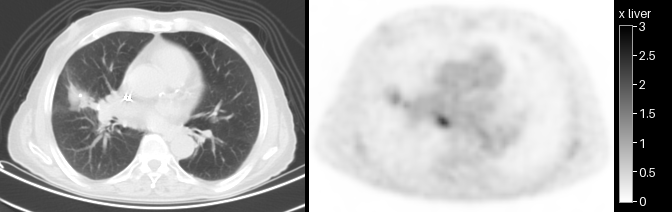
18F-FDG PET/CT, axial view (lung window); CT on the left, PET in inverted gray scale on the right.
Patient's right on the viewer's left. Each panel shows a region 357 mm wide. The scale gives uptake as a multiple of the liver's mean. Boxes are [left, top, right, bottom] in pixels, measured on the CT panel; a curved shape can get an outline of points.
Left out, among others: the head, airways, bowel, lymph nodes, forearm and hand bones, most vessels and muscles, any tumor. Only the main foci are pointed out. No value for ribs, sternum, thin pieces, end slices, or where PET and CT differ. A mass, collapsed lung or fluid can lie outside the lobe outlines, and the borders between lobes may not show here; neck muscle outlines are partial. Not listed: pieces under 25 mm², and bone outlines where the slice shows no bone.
Thoracic level.
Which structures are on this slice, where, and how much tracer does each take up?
[{"structure": "lower lobe of the left lung", "location": "[178, 131, 253, 180]", "uptake": "about 0.2 x liver"}, {"structure": "lower lobe of the right lung", "location": "[52, 111, 144, 179]", "uptake": "about 0.3 x liver"}, {"structure": "middle lobe of the right lung", "location": "[53, 81, 109, 115]"}, {"structure": "upper lobe of the left lung", "location": "[160, 31, 259, 143]", "uptake": "about 0.2 x liver"}, {"structure": "upper lobe of the right lung", "location": "[54, 31, 153, 93] and [52, 106, 58, 110]", "uptake": "about 0.2 x liver"}, {"structure": "left atrium", "location": "[147, 108, 164, 126]"}, {"structure": "aorta", "location": "[130, 65, 163, 97] and [171, 135, 194, 157]", "uptake": "about 0.8 x liver"}, {"structure": "pulmonary trunk", "location": "[156, 48, 189, 87]", "uptake": "about 0.8 x liver"}, {"structure": "pulmonary artery", "location": "[105, 105, 130, 115]"}, {"structure": "left paraspinal muscles", "location": "[157, 177, 186, 193]", "uptake": "about 0.5 x liver"}, {"structure": "right paraspinal muscles", "location": "[121, 177, 149, 191]", "uptake": "about 0.5 x liver"}, {"structure": "left scapula", "location": "[263, 147, 276, 158]"}, {"structure": "right scapula", "location": "[29, 143, 51, 163]"}, {"structure": "sternum", "location": "[147, 20, 171, 30]"}, {"structure": "vertebrae (parts of two levels)", "location": "[143, 135, 164, 145] and [130, 156, 149, 179] and [158, 156, 168, 171] and [148, 173, 160, 182]"}, {"structure": "right ribs", "location": "[82, 31, 96, 41] and [45, 78, 55, 111] and outline 52,149 59,152 78,175 78,180 84,185 72,180 62,170 53,155 and outline 137,156 140,159 139,163 125,179 113,182 109,181 122,172"}, {"structure": "left ribs", "location": "[216, 33, 234, 48] and [259, 94, 266, 136] and outline 172,157 178,166 195,181 194,183 180,179 168,163 169,159 and outline 243,170 246,173 234,185 224,190 214,190 219,183"}]
A focus of increased uptake lies in the chest, right of the midline, next to the lower lobe of the right lung and the pulmonary artery, at [128, 115, 140, 126]; up to 2.3 x liver.